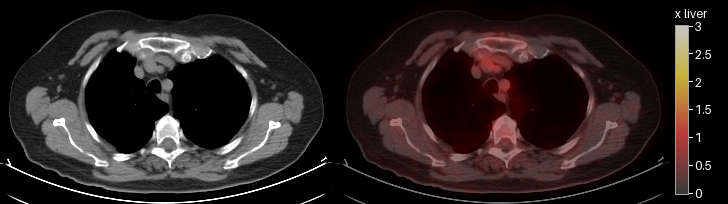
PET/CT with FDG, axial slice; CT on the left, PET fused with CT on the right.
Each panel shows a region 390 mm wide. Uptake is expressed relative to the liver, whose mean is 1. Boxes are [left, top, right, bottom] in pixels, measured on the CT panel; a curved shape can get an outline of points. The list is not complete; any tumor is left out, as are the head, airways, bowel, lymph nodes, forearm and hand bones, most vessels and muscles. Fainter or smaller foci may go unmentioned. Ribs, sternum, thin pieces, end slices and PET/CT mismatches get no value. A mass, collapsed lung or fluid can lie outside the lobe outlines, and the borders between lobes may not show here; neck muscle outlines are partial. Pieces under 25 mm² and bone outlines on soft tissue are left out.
Chest.
The lower lobe of the right lung is at [132, 135, 150, 151]. Upper lobe of the left lung [169, 59, 249, 147]: about 0.1 x liver. Upper lobe of the right lung [86, 53, 168, 152]: about 0.2 x liver. The left paraspinal muscles are at [173, 154, 196, 170], about 0.3 x liver. The right paraspinal muscles are at [140, 156, 166, 172], about 0.3 x liver. Left clavicle at [181, 50, 190, 60]. Left scapula at outline 270,121 278,122 279,126 269,131 262,145 243,156 237,165 225,167 227,160 234,159 251,150 264,139. Right scapula: outline 61,118 64,119 65,126 74,143 97,158 106,160 106,165 97,165 90,155 72,144 67,131 61,125 54,125 53,123 55,119. Sternum: [139, 37, 188, 53]. Vertebrae (parts of two levels) at [158, 115, 177, 126] and outline 169,125 170,128 177,129 179,144 188,148 176,155 169,165 163,157 151,152 159,148 170,153 177,148 176,142 168,136 157,142 157,129. Right ribs at [83, 60, 98, 86] and [87, 125, 99, 142] and [114, 154, 132, 160]. Left ribs: [237, 66, 247, 78] and [250, 99, 255, 115] and [219, 138, 240, 153].